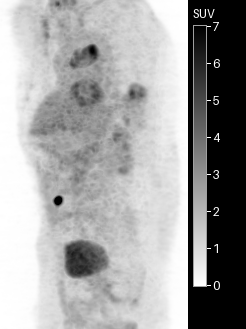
FDG PET maximum intensity projection (MIP), seen from 60° left of the front (left anterior oblique), shoulders to thighs, in inverted gray scale.
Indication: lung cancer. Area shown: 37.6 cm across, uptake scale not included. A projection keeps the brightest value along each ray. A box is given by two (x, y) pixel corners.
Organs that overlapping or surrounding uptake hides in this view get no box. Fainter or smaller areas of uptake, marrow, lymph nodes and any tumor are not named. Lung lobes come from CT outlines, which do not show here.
Organs that stand out:
- Heart: (50, 63)-(106, 119); peak SUV 5.3 in this picture
- Liver: (26, 87)-(117, 161); projected value about SUV 2.9
- Spleen: (107, 95)-(147, 132); projected value about SUV 2.3
- Left kidney: (107, 122)-(137, 177); peak SUV 4.2 in this picture
- Urinary bladder: (62, 240)-(109, 279); peak SUV 6.3 in this picture
There is a focus of increased uptake in or next to an elbow, forearm or hand (peak above SUV 7, the top of the scale), at (52, 195)-(63, 206). Increased uptake in the chest, left of the midline covers (68, 43)-(99, 69) (peak above SUV 7, the top of the scale). Focal uptake in the chest, left of the midline, at (128, 85)-(144, 99): peak SUV 5.4 in this picture. There is a focus of increased uptake over the right thyroid lobe (peak SUV 5.2 in this picture), at (54, 0)-(59, 7). There is a focus of increased uptake in the lower neck or upper chest, left of the midline (peak SUV 3.7 in this picture), at (70, 0)-(76, 6). There is a focus of increased uptake in the chest, right of the midline (peak SUV 3.7 in this picture), at (42, 21)-(48, 27).